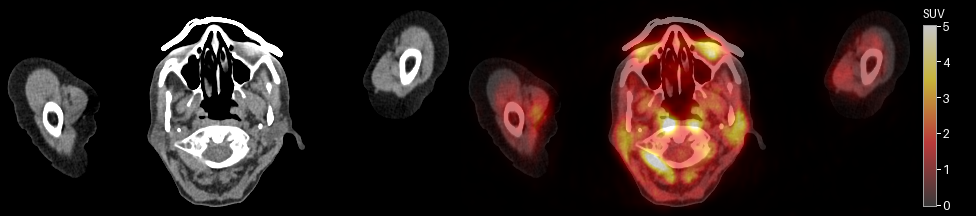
FDG PET/CT, transverse slice; left: CT; right: fused PET/CT.
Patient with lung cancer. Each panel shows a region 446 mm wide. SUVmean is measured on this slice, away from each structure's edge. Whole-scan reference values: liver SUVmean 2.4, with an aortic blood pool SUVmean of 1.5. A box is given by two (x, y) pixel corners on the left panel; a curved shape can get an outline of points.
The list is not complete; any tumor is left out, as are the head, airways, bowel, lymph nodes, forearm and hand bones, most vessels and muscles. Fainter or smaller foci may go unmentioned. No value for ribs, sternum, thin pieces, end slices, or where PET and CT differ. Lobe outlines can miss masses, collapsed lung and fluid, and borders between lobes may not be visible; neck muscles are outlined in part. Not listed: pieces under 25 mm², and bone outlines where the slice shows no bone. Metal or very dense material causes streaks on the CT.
Level of the upper cervical spine.
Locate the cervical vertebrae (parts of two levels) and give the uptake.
Outline (215, 126) (244, 130) (248, 135) (244, 156) (220, 168) (212, 168) (205, 162) (222, 163) (234, 154) (232, 134) (222, 129) (211, 130) (199, 157) (175, 145) (195, 130) and (212, 130)-(224, 142); SUVmean 2.3.
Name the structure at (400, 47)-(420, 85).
Left humerus, SUVmean 1.0.
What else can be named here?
Right humerus: (43, 101)-(62, 137); SUVmean 1.2
A focus of increased uptake lies at the level of the upper neck, right of the midline, next to the spine, at (198, 113)-(215, 132); peak above SUV 5, the top of the scale. There is a focus of increased uptake at the level of the upper neck, right of the midline, next to the spine (peak above SUV 5, the top of the scale), at (181, 150)-(212, 179). There is a focus of increased uptake at the level of the upper neck, left of the midline, next to the spine (peak SUV 4.8 in this picture), at (226, 119)-(240, 129). There is a focus of increased uptake at the level of the upper neck, over 4 cm in front of the spine (peak SUV 4.4 in this picture), at (236, 42)-(255, 58). Focal uptake at the level of the upper neck, far left of the midline, at (268, 113)-(282, 138): peak SUV 4.0 in this picture. A focus of increased uptake lies at the level of the upper neck, far right of the midline, at (163, 136)-(167, 145); peak SUV 3.5 in this picture. At the edge of a vertebra, degenerative change or muscle can take up FDG; infection, inflammation or a tumor can look the same.